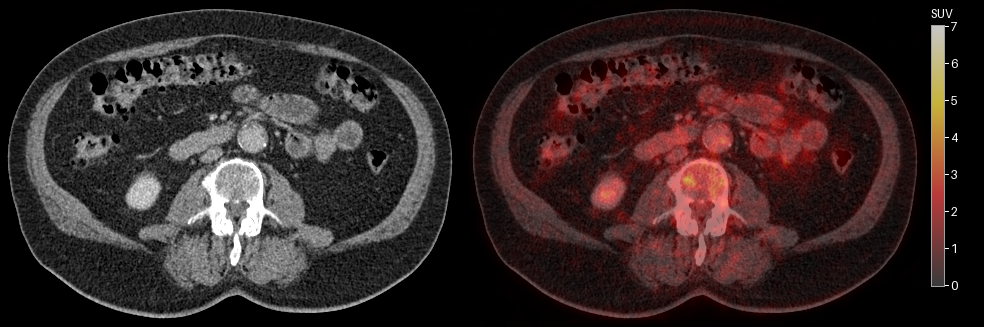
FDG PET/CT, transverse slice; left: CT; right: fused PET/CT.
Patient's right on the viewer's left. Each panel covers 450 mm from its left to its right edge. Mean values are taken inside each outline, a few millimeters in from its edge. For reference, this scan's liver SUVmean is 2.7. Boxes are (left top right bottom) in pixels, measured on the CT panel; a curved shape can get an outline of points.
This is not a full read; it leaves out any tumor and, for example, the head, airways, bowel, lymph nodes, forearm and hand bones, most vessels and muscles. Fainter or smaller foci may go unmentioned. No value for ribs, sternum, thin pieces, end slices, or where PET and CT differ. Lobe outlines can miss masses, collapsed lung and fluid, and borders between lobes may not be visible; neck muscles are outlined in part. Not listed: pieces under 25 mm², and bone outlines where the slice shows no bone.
Abdominal level.
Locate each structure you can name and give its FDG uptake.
[{"structure": "right kidney", "location": "(126 176 161 209)"}, {"structure": "aorta", "location": "(237 124 265 152)", "uptake": "SUVmean about 2.2, below the liver"}, {"structure": "inferior vena cava", "location": "(200 146 222 162)"}, {"structure": "left deep back muscles", "location": "(245 233 302 282)", "uptake": "SUVmean about 1.0"}, {"structure": "right deep back muscles", "location": "(166 230 227 283)", "uptake": "SUVmean about 0.9"}, {"structure": "left psoas", "location": "(269 170 302 223)", "uptake": "SUVmean about 0.9"}, {"structure": "right psoas", "location": "(168 173 204 222)", "uptake": "SUVmean about 1.0"}, {"structure": "vertebrae (parts of two levels)", "location": "(188 160 278 234) and (220 218 232 232) and (240 218 252 235) and (231 238 241 263)", "uptake": "SUVmean about 2.5"}]